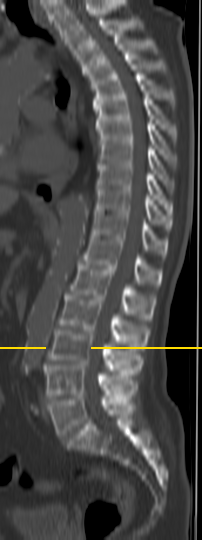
The yellow line on this side view shows where the following axial slice lies.
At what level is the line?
The line crosses the L3 vertebral body.
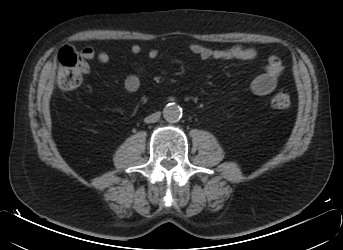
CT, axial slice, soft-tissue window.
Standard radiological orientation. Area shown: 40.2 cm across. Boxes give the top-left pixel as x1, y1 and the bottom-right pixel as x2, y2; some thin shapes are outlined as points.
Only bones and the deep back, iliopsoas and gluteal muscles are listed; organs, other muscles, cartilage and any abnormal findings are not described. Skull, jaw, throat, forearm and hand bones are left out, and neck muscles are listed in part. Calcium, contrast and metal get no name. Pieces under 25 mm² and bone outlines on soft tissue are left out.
The part of L2 is at x1=164 y1=192 x2=171 y2=205 and x1=156 y1=173 x2=163 y2=180 and x1=174 y1=173 x2=180 y2=181. The L3 vertebra is at outline 164,127 177,128 184,134 187,160 191,165 212,172 194,172 185,182 177,170 170,173 168,182 163,170 156,172 153,182 141,172 127,172 128,168 148,162 151,137 154,131. Left deep back muscles at x1=175 y1=175 x2=227 y2=214. The right deep back muscles are at x1=107 y1=177 x2=162 y2=214. Left psoas: x1=191 y1=130 x2=220 y2=165. The right psoas is at x1=116 y1=133 x2=144 y2=168.